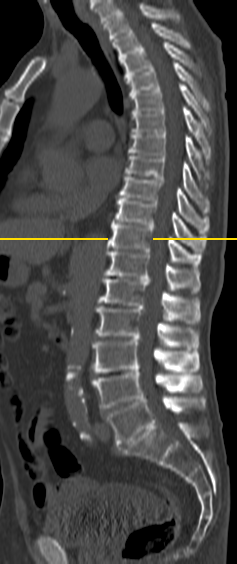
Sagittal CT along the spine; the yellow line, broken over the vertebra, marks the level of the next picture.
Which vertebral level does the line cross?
The slice is at T11.
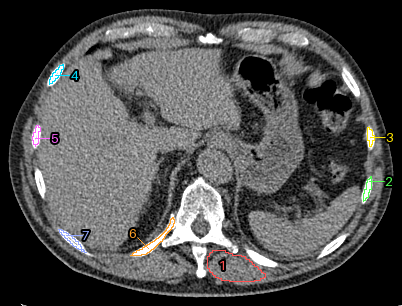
CT, axial slice, soft-tissue window.
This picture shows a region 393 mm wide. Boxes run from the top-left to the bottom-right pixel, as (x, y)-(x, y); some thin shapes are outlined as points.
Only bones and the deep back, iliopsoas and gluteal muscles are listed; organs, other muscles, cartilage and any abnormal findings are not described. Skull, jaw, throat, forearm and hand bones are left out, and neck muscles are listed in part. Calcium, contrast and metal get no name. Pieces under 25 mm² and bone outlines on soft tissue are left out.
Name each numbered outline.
1: left paraspinal muscles
2: left rib 9
3: left rib 8
4: right rib 7
5: right rib 8
6: right rib 11
7: right rib 10
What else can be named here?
Part of T10: (193, 247)-(205, 277)
T11: (162, 180)-(237, 252)
Left rib 7: (341, 69)-(358, 94)
Left rib 10: (319, 235)-(346, 255)
Left rib 11: (247, 250)-(277, 266)
Right rib 9: (35, 169)-(43, 197)
Right paraspinal muscles: (119, 247)-(192, 277)